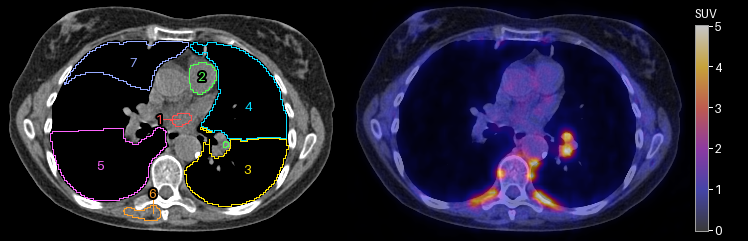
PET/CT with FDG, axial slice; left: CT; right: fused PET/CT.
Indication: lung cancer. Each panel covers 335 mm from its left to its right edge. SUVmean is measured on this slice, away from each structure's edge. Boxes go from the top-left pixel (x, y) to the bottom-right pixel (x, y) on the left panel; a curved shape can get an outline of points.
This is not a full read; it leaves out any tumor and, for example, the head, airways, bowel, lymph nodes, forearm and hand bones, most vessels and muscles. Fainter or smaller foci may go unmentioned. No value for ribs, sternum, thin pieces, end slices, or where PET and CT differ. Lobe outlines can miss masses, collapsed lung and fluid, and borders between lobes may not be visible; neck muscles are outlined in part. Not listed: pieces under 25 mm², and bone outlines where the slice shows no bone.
The slice passes through the chest.
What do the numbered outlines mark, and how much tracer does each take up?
1: left atrium
2: pulmonary artery, SUVmean 1.1
3: left lower lobe, SUVmean 0.4 away from the focus
4: left upper lobe, SUVmean 0.3
5: right lower lobe, SUVmean 0.3
6: right deep back muscles, SUVmean 0.9
7: right upper lobe, SUVmean 0.4
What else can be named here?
Right middle lobe: (52, 73) to (148, 130); SUVmean 0.2
Aorta: (155, 67) to (186, 97) and (175, 135) to (200, 161); SUVmean 1.3
Left deep back muscles: (170, 207) to (209, 221); SUVmean 0.9
Left scapula: (300, 134) to (315, 157)
Right scapula: (24, 120) to (34, 137)
Sternum: (154, 28) to (192, 40)
Vertebrae (parts of two levels): (135, 156) to (196, 211) and (161, 210) to (168, 218); SUVmean 1.5
Right ribs: (58, 67) to (71, 83) and (47, 93) to (55, 106) and (44, 119) to (51, 132) and (47, 153) to (55, 177) and (75, 196) to (102, 207)
Left ribs: (275, 76) to (286, 92) and (284, 104) to (293, 117) and (289, 130) to (296, 147) and (277, 167) to (288, 187) and (223, 201) to (259, 214)
Focal uptake in the chest, left of the midline, next to the left lower lobe and the spine, at (185, 190) to (212, 209): peak above SUV 5, the top of the scale. Focal uptake at the edge of the left lower lobe, at (180, 160) to (191, 181): peak above SUV 5, the top of the scale. Focal uptake in the left lung field, in or next to the left lower lobe, at (213, 131) to (227, 157): peak above SUV 5, the top of the scale. A focus of increased uptake lies in the chest, right of the midline, next to the spine and the right lower lobe, at (123, 187) to (151, 206); peak SUV 4.8 in this picture. There is a focus of increased uptake in the chest, near the midline, next to the spine and the right lower lobe (peak SUV 4.0 in this picture), at (149, 168) to (151, 178). At the edge of a vertebra, degenerative change or muscle can take up FDG; infection, inflammation or a tumor can look the same.